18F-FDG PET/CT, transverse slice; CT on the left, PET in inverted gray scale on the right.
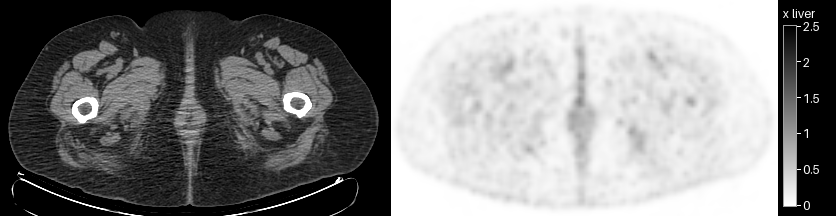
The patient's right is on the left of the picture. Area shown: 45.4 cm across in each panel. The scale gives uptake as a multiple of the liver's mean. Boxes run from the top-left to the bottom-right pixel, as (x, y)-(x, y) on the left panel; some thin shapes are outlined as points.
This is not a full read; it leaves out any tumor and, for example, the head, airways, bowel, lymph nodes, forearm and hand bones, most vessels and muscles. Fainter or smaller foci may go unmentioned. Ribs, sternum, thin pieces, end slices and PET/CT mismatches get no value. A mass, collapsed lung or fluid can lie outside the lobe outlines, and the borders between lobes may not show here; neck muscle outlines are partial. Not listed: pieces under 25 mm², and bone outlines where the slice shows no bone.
Level of the upper thighs, below the pelvic bones.
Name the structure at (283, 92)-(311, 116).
Left femur, mean uptake 0.4 times the liver's.
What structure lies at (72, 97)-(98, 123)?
Right femur, mean uptake 0.5 times the liver's.
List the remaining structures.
Left gluteus maximus: (268, 126)-(322, 166); mean uptake 0.2 times the liver's
Right gluteus maximus: (61, 138)-(120, 171); mean uptake 0.2 times the liver's